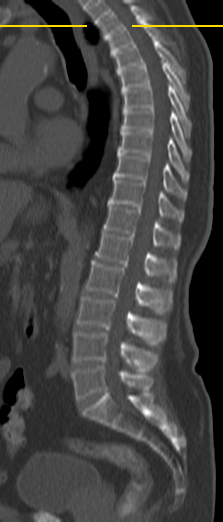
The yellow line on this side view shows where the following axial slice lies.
Level: T3.
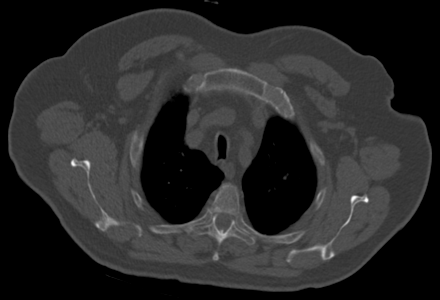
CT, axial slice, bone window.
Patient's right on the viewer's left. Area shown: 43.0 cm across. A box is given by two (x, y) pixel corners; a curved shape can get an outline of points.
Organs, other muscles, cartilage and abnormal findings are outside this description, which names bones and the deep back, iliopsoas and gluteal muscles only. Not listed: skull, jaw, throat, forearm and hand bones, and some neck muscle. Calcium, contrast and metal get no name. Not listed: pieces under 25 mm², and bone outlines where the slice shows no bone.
T3 at (211, 185)-(238, 214) and (213, 252)-(218, 259). The part of T4 is at outline (214, 215) (219, 231) (226, 231) (233, 220) (239, 231) (252, 237) (253, 244) (236, 236) (227, 236) (219, 242) (215, 236) (207, 233) (191, 236) (190, 231) (209, 225). The left rib 1 is at (277, 88)-(293, 117). Left rib 2 at (310, 143)-(324, 164). The left rib 3 is at (316, 189)-(324, 208). The left rib 4 is at (262, 231)-(304, 242) and (237, 216)-(258, 235). Right rib 2 at (130, 132)-(142, 167). The right rib 3 is at (131, 191)-(142, 210). Right rib 4 at outline (208, 210) (209, 210) (209, 214) (206, 220) (203, 223) (196, 224) (195, 225) (193, 225) (191, 227) (189, 227) (187, 225) (185, 225) (184, 226) (184, 228) (183, 228) (181, 231) (170, 231) (169, 233) (157, 233) (156, 231) (151, 230) (151, 226) (159, 226) (160, 225) (187, 225) (189, 223) (201, 218) (207, 212). The sternum is at (202, 68)-(265, 98). The left scapula is at outline (352, 195) (365, 195) (368, 201) (361, 201) (354, 206) (349, 221) (332, 243) (334, 254) (323, 259) (317, 251) (303, 251) (288, 260) (293, 249) (323, 245) (336, 234) (348, 218). The right scapula is at outline (74, 158) (90, 162) (89, 182) (103, 209) (117, 221) (139, 225) (142, 230) (140, 236) (134, 226) (128, 229) (125, 224) (112, 225) (105, 230) (96, 226) (101, 212) (89, 190) (85, 171) (71, 165). The left paraspinal muscles are at (223, 239)-(252, 259). The right paraspinal muscles are at (180, 235)-(213, 256).